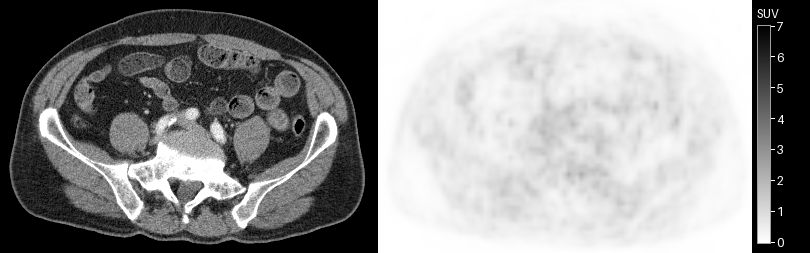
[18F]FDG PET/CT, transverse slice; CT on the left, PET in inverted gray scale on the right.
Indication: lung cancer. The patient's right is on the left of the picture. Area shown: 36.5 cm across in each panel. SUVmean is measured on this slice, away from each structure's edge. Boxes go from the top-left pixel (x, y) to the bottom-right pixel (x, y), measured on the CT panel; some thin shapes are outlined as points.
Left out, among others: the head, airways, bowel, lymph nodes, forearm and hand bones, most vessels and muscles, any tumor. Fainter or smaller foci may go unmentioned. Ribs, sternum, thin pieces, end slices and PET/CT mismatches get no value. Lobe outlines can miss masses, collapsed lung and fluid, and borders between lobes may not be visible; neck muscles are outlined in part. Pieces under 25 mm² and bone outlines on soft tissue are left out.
Pelvic level.
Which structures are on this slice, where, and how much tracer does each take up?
Left iliac artery: (210, 123) to (226, 143). Right iliac artery at outline (188, 108) (197, 109) (197, 117) (194, 119) (179, 117) (160, 134) (156, 133) (155, 128) (159, 118). Left iliac vein: (181, 121) to (209, 139). Right iliac vein: (150, 135) to (161, 143). Left paraspinal muscles, (191, 206) to (230, 234), mean SUV 0.6. Right paraspinal muscles, (142, 201) to (178, 231), mean SUV 0.6. Left gluteus maximus, (259, 198) to (312, 225), mean SUV 0.6. Right gluteus maximus (62, 186) to (117, 216): mean SUV 0.7. Left gluteus medius, outline (328, 148) (334, 151) (331, 167) (314, 190) (281, 207) (262, 210) (262, 201) (271, 192) (304, 171), mean SUV 0.6. Right gluteus medius, outline (44, 141) (55, 144) (103, 178) (112, 191) (112, 197) (105, 199) (67, 179) (48, 159) (42, 147), mean SUV 0.6. Left psoas muscle, (233, 118) to (267, 159), mean SUV 0.8. Left iliacus muscle outline (310, 134) (306, 153) (295, 165) (275, 176) (264, 179) (256, 176) (271, 164) (297, 152): mean SUV 0.7. The right psoas muscle is at (110, 114) to (147, 150), mean SUV 0.6. The right iliacus muscle is at (73, 141) to (112, 160), mean SUV 0.6. Left iliac bone outline (324, 111) (334, 118) (334, 140) (304, 167) (268, 190) (258, 203) (255, 216) (243, 228) (239, 227) (231, 211) (244, 199) (248, 186) (258, 181) (274, 180) (298, 166) (307, 156) (316, 120): mean SUV 0.9. The right iliac bone is at outline (48, 106) (55, 108) (64, 134) (82, 154) (99, 163) (126, 164) (124, 170) (130, 187) (143, 203) (137, 219) (131, 220) (122, 210) (113, 188) (100, 171) (42, 136) (39, 117), mean SUV 0.9. Sacrum (128, 144) to (244, 213): mean SUV 1.1.